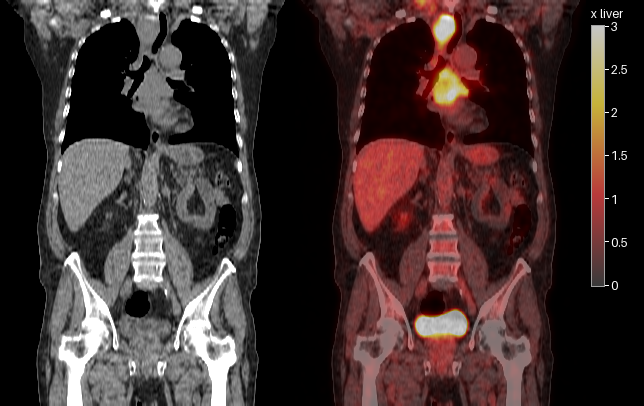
FDG PET/CT, coronal reformat; left: CT; right: fused PET/CT.
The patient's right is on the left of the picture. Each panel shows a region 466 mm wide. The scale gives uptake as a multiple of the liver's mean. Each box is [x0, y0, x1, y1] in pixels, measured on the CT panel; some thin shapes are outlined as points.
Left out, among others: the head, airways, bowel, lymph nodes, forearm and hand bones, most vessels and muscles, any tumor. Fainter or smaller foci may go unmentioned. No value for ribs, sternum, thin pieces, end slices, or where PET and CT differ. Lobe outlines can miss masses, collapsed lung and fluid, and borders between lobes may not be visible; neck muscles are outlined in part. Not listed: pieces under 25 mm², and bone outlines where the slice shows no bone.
The plane lies in the middle of the trunk.
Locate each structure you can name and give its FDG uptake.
| Structure | Location | Uptake |
|---|---|---|
| right adrenal gland | [124, 172, 132, 183] | - |
| urinary bladder | [119, 315, 170, 336] | peak above 3 times the liver's mean, the top of the scale |
| right kidney | [106, 212, 111, 218] | - |
| liver | [59, 141, 128, 230] | here 1.0 times the whole liver's mean |
| left lower lobe | [170, 109, 238, 155] and [174, 91, 178, 99] | mean uptake 0.1 times the liver's |
| right lower lobe | [62, 97, 149, 152] | mean uptake 0.2 times the liver's |
| right middle lobe | [70, 81, 124, 102] | mean uptake 0.2 times the liver's |
| left upper lobe | [172, 19, 232, 127] | mean uptake 0.2 times the liver's |
| right upper lobe | [73, 19, 138, 86] | mean uptake 0.2 times the liver's |
| pancreas | [176, 166, 202, 186] | mean uptake 0.5 times the liver's |
| stomach | [164, 144, 203, 165] | mean uptake 0.9 times the liver's |
| myocardium | [177, 116, 189, 130] | - |
| left atrium | [140, 91, 175, 124] | mean uptake 0.7 times the liver's |
| aorta | [142, 166, 158, 208] and [160, 47, 182, 65] | mean uptake 0.7 times the liver's |
| left iliac vein | outline 162,278 168,278 173,296 176,297 179,303 179,314 174,314 171,297 167,293 167,290 160,286 | - |
| right iliac vein | [120, 278, 131, 296] | - |
| inferior vena cava | [124, 156, 129, 168] | - |
| portal and splenic vein | [173, 172, 176, 177] | - |
| pulmonary artery | [169, 69, 183, 80] | mean uptake 0.8 times the liver's |
| left gluteus medius | [224, 275, 242, 330] | mean uptake 0.3 times the liver's |
| right gluteus medius | [50, 269, 72, 339] | mean uptake 0.4 times the liver's |
| left gluteus minimus | [210, 287, 223, 333] | mean uptake 0.3 times the liver's |
| right gluteus minimus | [65, 281, 84, 333] | mean uptake 0.4 times the liver's |
| left iliopsoas | outline 167,231 174,240 177,240 177,243 187,256 193,287 199,281 204,281 205,278 209,278 210,275 217,272 215,280 203,290 203,293 200,296 196,296 192,302 187,302 186,305 178,296 167,268 163,243 and [205, 372, 208, 377] | mean uptake 0.4 times the liver's |
| right iliopsoas | [86, 234, 131, 305] | mean uptake 0.4 times the liver's |
| left ilium and acetabulum | outline 223,259 228,259 235,271 228,274 215,290 206,315 209,327 207,330 202,330 201,327 194,327 188,333 184,333 183,336 179,337 179,346 174,349 174,340 185,309 196,297 203,294 210,284 214,283 218,277 | mean uptake 0.4 times the liver's |
| left inferior pubic (ischiopubic) ramus | [158, 362, 165, 374] | - |
| right ilium and acetabulum | outline 71,253 77,253 83,277 91,289 94,290 94,293 107,306 116,331 117,349 114,349 112,336 107,336 103,330 96,330 95,327 84,327 82,324 86,318 83,290 70,265 65,264 | mean uptake 0.5 times the liver's |
| right inferior pubic (ischiopubic) ramus | [128, 359, 135, 374] | - |
| left clavicle | [193, 6, 201, 15] | - |
| right clavicle | [101, 9, 109, 18] | - |
| left femur | [184, 325, 236, 405] | mean uptake 0.2 times the liver's |
| right femur | [59, 322, 107, 405] | mean uptake 0.3 times the liver's |
| right humerus | [51, 19, 55, 24] | - |
| vertebrae (parts of four levels) | [150, 0, 161, 8] and [135, 215, 162, 236] and [133, 237, 164, 258] and [133, 262, 164, 280] | mean uptake 0.8 times the liver's |
| right ribs | [112, 16, 119, 21] and [92, 25, 99, 30] and [78, 37, 83, 46] and [72, 53, 76, 58] and [69, 69, 73, 77] and [66, 87, 70, 96] and [63, 106, 68, 118] and [59, 131, 64, 143] and [58, 159, 60, 171] | - |
| left ribs | [191, 12, 198, 21] and [210, 25, 217, 30] and [221, 37, 226, 46] and [229, 53, 233, 61] and [231, 69, 235, 80] and [232, 87, 236, 99] and [235, 109, 239, 121] and [237, 134, 241, 146] and [237, 162, 241, 171] | - |
Increased uptake in the chest, near the midline, next to the right upper lobe covers [138, 12, 161, 49] (peak above 3 times the liver's mean, the top of the scale). An area of increased uptake lies in the chest, near the midline, next to the left atrium, covering [138, 69, 173, 102]; peak above 3 times the liver's mean, the top of the scale. A focus of increased uptake lies in the lower neck, right of the midline, at [122, 0, 130, 5]; peak uptake 1.9 times the liver's mean. There is a focus of increased uptake in the lower neck, right of the midline (peak uptake 1.4 times the liver's mean), at [136, 6, 138, 8].